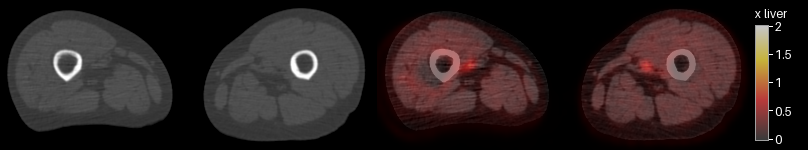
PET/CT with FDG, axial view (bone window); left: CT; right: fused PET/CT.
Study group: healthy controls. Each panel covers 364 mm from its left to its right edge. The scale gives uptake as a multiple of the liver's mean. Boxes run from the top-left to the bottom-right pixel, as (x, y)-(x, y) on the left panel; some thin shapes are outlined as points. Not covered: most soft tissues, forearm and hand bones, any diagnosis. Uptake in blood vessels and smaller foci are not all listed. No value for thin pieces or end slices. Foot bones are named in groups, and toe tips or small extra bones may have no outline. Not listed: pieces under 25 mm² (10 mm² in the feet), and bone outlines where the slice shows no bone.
Thighs.
The left femur is at (290, 49)-(318, 80), mean uptake 0.1 times the liver's. The right femur is at (53, 48)-(82, 81), mean uptake 0.2 times the liver's.